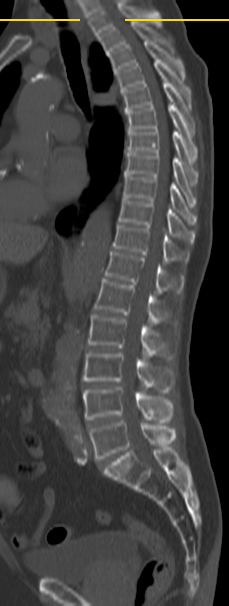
The yellow line on this side view shows where the following axial slice lies.
Level: T1.
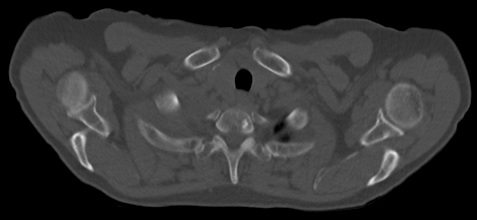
CT, axial slice, bone window.
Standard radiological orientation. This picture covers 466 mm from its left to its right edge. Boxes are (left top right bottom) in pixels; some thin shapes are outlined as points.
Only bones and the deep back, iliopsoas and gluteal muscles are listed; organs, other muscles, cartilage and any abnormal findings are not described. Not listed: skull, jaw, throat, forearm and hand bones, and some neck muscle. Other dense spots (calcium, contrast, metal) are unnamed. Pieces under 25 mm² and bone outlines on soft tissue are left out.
T1 vertebra at (216 109 253 133) and (223 146 247 183). The part of T2 is at (196 135 227 157) and (242 138 270 160). Left 1st rib at (286 109 307 128) and (254 115 264 122). The left 2nd rib is at (264 142 313 157). Right 1st rib at (156 94 178 111). The right 2nd rib is at (139 120 203 151). Left clavicle at (253 48 291 76). Right clavicle: (184 45 219 68). Left humerus at (383 83 422 129). The right humerus is at (59 73 90 109). Left scapula at (360 107 404 185). Right scapula at (66 93 109 171). Left deep back muscles: (240 157 270 183). Right deep back muscles: (194 154 225 179).